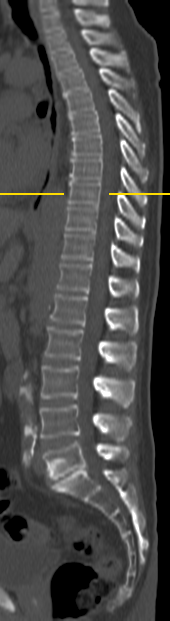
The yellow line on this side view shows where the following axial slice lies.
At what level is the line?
Level: T9.
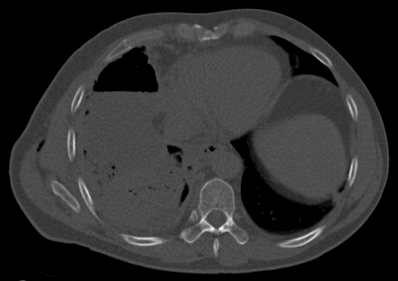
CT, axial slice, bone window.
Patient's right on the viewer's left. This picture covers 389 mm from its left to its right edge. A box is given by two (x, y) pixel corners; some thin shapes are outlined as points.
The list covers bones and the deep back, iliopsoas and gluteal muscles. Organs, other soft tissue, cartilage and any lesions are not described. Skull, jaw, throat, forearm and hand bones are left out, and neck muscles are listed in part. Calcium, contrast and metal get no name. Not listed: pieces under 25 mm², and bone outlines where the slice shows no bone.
| Structure | Location |
|---|---|
| part of T8 | (213, 239)-(218, 252) |
| T9 | (184, 179)-(247, 243) |
| left rib 6 | (312, 50)-(331, 67) |
| left rib 7 | (347, 95)-(357, 120) |
| left rib 8 | (347, 158)-(356, 185) |
| left rib 9 | outline (319, 227) (322, 227) (322, 229) (316, 236) (300, 245) (279, 246) (276, 244) (285, 240) (300, 238) |
| right rib 5 | (103, 41)-(128, 62) |
| right rib 6 | (71, 85)-(83, 112) |
| right rib 7 | (68, 129)-(75, 160) |
| right rib 8 | (79, 178)-(96, 214) |
| right rib 9 | (122, 234)-(166, 244) and (188, 212)-(197, 223) |
| sternum | (196, 29)-(219, 40) |
| right scapula | (51, 181)-(79, 211) |
| left paraspinal muscles | (221, 236)-(269, 261) |
| right paraspinal muscles | (162, 236)-(211, 257) |